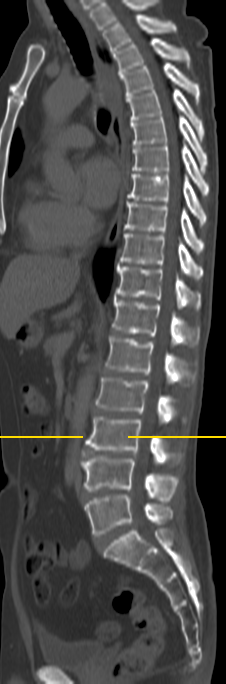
The yellow line on this side view shows where the following axial slice lies.
The line runs through the body of L3.
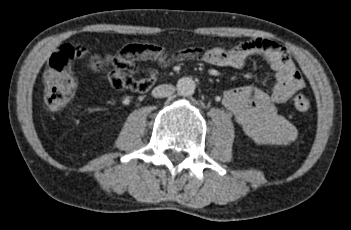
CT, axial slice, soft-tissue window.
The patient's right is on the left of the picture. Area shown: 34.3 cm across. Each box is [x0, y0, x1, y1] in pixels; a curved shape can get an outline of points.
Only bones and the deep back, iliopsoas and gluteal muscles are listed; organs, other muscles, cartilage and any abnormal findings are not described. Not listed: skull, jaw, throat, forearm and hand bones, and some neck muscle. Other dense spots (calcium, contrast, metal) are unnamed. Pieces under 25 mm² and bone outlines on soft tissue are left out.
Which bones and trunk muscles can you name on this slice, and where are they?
On this slice:
L3: [122, 100, 224, 177]
Left paraspinal muscles: [179, 172, 243, 206]
Right paraspinal muscles: [99, 163, 167, 200]
Left psoas muscle: [208, 109, 232, 160]
Right psoas muscle: [118, 109, 147, 148]